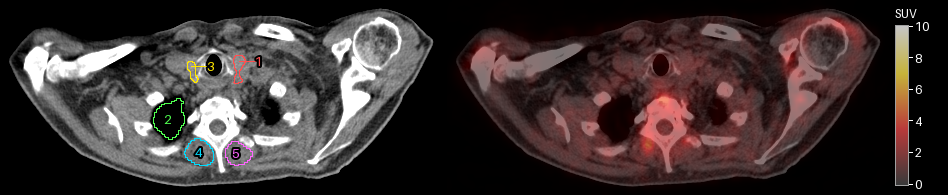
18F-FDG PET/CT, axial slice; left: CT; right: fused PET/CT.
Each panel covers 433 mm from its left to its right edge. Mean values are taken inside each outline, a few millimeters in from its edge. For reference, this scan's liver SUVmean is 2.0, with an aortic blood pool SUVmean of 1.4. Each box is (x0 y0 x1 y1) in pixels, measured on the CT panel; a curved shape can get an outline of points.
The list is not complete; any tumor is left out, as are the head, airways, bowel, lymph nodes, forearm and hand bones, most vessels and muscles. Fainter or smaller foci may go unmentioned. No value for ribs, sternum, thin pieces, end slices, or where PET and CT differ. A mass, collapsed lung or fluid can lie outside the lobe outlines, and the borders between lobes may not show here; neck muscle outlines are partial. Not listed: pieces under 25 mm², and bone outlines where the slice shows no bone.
Lower neck and top of the chest.
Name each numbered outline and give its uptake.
1: left thyroid lobe
2: right upper lobe
3: right thyroid lobe
4: right deep back muscles
5: left deep back muscles, SUVmean 1.5
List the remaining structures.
Left upper lobe: (265 106 275 120)
Left clavicle: (254 24 295 40)
Right clavicle: (46 43 135 79); SUVmean 0.4
Left humerus: (352 18 401 69); SUVmean 0.7
Left scapula: outline 353,56 374,74 373,79 358,83 370,98 341,129 337,142 342,145 329,147 315,163 311,163 309,160 330,140 340,123 343,105 340,77 and (332 39 351 63); SUVmean 1.5
Right scapula: (24 48 49 93) and (100 105 122 139); SUVmean 1.1
Vertebrae (parts of three levels): (201 97 232 114) and outline 228,112 238,126 238,133 221,149 221,171 216,149 193,131 201,122 202,115 and (241 137 253 147)
Right ribs: (147 92 163 105) and (187 111 199 122) and (134 123 150 134) and (151 146 176 154)
Left ribs: (270 83 284 96) and (235 105 245 118) and (284 112 300 125) and (253 135 287 145)
There is a focus of increased uptake in the right deep back muscles (peak SUV 4.7 in this picture), at (195 135 207 153). There is a focus of increased uptake at the edge of the spine (peak SUV 4.4 in this picture), at (208 92 226 102). Focal uptake in the lower neck or upper chest, near the midline, next to the spine and a left rib, at (231 103 237 118): peak SUV 3.1 in this picture. At the edge of a vertebra, degenerative change or muscle can take up FDG; infection, inflammation or a tumor can look the same.